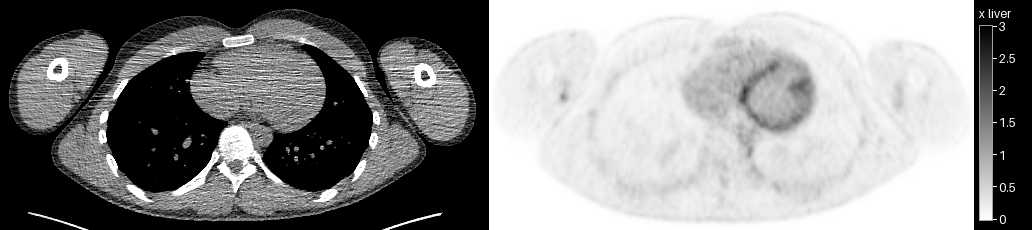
FDG PET/CT, axial view; CT on the left, PET in inverted gray scale on the right.
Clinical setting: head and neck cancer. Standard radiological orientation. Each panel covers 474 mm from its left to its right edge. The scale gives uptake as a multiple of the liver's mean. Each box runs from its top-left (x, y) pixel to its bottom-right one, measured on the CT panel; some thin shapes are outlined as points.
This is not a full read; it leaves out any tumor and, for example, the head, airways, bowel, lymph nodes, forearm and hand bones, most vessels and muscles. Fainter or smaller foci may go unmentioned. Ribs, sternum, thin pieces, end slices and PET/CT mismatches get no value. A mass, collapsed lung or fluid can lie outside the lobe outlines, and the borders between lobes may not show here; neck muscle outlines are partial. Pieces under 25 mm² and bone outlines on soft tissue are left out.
The slice passes through the chest.
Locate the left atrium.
At (253, 99) to (274, 118).
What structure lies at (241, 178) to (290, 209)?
Left deep back muscles, mean uptake 0.3 times the liver's.
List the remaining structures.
Left upper lobe: (301, 46) to (371, 125); mean uptake 0.2 times the liver's
Left ribs: (355, 76) to (366, 94) and (374, 112) to (379, 123) and (370, 133) to (377, 147) and (254, 154) to (280, 183) and (354, 161) to (364, 179) and (317, 190) to (335, 201)
Right humerus: (47, 58) to (68, 80); mean uptake 0.1 times the liver's
Right ribs: (114, 79) to (127, 96) and (100, 111) to (107, 121) and (99, 130) to (105, 141) and outline (214, 152) (217, 153) (218, 160) (209, 169) (203, 181) (185, 192) (174, 193) (208, 164) and (107, 154) to (116, 173) and (128, 185) to (147, 200)
Left ventricle: (256, 62) to (317, 120); mean uptake 1.0 times the liver's
Left humerus: (414, 64) to (435, 86); mean uptake 0.1 times the liver's
Aorta: (251, 126) to (271, 148); mean uptake 0.8 times the liver's
Sternum: (223, 35) to (253, 46)
Right deep back muscles: (190, 176) to (230, 207); mean uptake 0.3 times the liver's
Myocardium: outline (291, 54) (304, 54) (314, 60) (323, 74) (326, 95) (320, 112) (309, 123) (297, 129) (281, 129) (276, 126) (275, 119) (294, 121) (315, 103) (318, 84) (310, 67) (303, 61) (293, 61) (259, 84) (255, 95) (250, 88) (261, 71); mean uptake 1.4 times the liver's
Right lower lobe: (106, 106) to (225, 191); mean uptake 0.3 times the liver's
Right ventricle: (216, 45) to (294, 89); mean uptake 0.8 times the liver's
Right middle lobe: (115, 54) to (202, 109); mean uptake 0.2 times the liver's
Right atrium: (190, 70) to (249, 115); mean uptake 0.8 times the liver's
Vertebrae (parts of two levels): (223, 128) to (252, 158) and (219, 162) to (227, 169) and (243, 165) to (253, 170) and (223, 170) to (253, 189)
Left lower lobe: (263, 123) to (369, 191); mean uptake 0.3 times the liver's